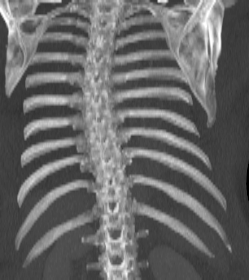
Thick-slab coronal CT projection of the posterior ribs.
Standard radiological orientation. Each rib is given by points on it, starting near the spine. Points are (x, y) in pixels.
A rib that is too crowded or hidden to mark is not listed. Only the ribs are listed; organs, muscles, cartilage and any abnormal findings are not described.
Right 2nd rib: (57, 11)
Left 2nd rib: (137, 9)
Right 3rd rib: (75, 22) (55, 21)
Left 3rd rib: (134, 20)
Right 4th rib: (73, 38) (52, 36)
Left 4th rib: (131, 38) (152, 34)
Right 5th rib: (71, 57) (50, 56)
Left 5th rib: (128, 57) (150, 54) (170, 55)
Right 6th rib: (68, 77) (47, 76) (27, 82)
Left 6th rib: (127, 75) (148, 72) (169, 73)
Right 7th rib: (68, 100) (47, 99) (27, 105)
Left 7th rib: (126, 93) (147, 91) (168, 93)
Right 8th rib: (70, 120) (49, 122) (30, 128)
Left 8th rib: (127, 111) (148, 111) (170, 117)
Right 9th rib: (74, 141) (54, 144) (34, 151)
Left 9th rib: (130, 132) (151, 133) (174, 140)
Right 10th rib: (78, 159) (58, 164) (39, 175)
Left 10th rib: (134, 151) (156, 155) (179, 165)
Right 11th rib: (82, 183) (62, 190) (43, 203)
Left 11th rib: (140, 179) (162, 186) (184, 198)
Right 12th rib: (86, 217) (66, 226) (46, 239)
Left 12th rib: (144, 209) (165, 219) (187, 233)